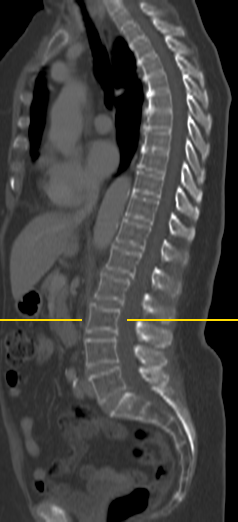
Sagittal CT along the spine; the yellow line, broken over the vertebra, marks the level of the next picture.
The slice is at L3.
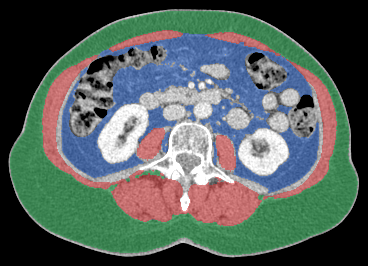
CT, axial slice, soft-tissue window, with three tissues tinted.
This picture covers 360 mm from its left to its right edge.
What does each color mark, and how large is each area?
Blue: visceral fat, 127 cm²
Red: skeletal muscle, 108 cm²
Green: subcutaneous fat, 224 cm²